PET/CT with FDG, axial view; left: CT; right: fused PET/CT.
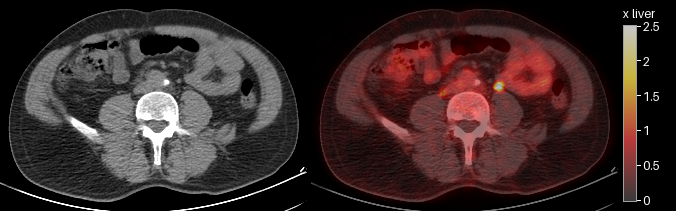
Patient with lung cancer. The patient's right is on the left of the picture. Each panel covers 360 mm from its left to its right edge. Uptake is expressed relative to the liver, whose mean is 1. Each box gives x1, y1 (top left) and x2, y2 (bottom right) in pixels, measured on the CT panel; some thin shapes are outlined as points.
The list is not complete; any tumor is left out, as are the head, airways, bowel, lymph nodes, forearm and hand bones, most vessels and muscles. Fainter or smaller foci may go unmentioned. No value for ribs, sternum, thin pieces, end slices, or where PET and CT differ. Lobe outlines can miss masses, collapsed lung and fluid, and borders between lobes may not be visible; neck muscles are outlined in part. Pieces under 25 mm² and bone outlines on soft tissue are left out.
Level of the iliac crests.
Structures:
Aorta: x1=148 y1=71 x2=167 y2=85
Left deep back muscles: x1=164 y1=138 x2=213 y2=180; mean uptake 0.3 times the liver's
Right deep back muscles: x1=104 y1=139 x2=152 y2=180; mean uptake 0.3 times the liver's
Left psoas: x1=182 y1=91 x2=209 y2=128; mean uptake 0.3 times the liver's
Right psoas: x1=100 y1=96 x2=133 y2=129; mean uptake 0.3 times the liver's
Right ilium: x1=70 y1=118 x2=95 y2=137
Vertebra: x1=136 y1=92 x2=187 y2=164; mean uptake 0.8 times the liver's
There is increased uptake outside the named organs at x1=184 y1=83 x2=190 y2=89 (peak above 2.5 times the liver's mean, the top of the scale).